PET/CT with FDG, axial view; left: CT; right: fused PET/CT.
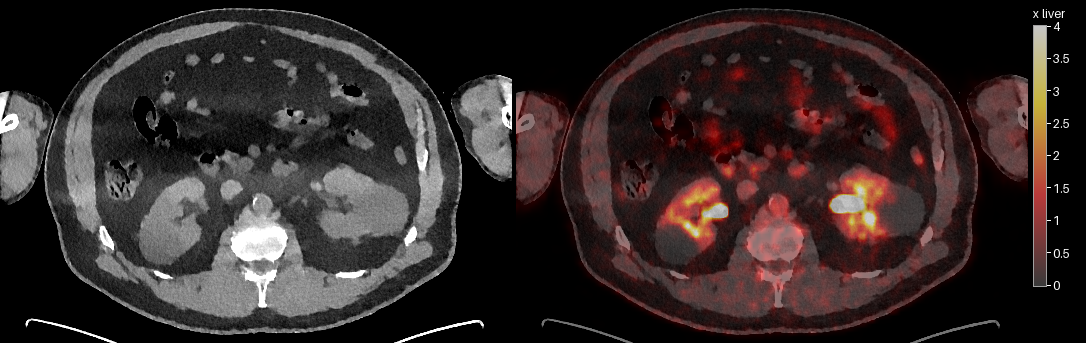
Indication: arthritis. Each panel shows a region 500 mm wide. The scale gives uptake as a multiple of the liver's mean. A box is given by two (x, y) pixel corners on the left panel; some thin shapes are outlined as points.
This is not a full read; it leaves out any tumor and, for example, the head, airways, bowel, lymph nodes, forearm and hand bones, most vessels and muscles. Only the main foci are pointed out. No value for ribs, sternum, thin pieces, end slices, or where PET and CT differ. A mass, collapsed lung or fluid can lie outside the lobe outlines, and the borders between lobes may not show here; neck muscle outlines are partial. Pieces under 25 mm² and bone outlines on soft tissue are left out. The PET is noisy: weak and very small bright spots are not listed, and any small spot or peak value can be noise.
Abdomen.
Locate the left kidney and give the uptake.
At (321, 168)-(387, 236); mean uptake 1.5 times the liver's.
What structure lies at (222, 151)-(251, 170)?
Pancreas, mean uptake 0.6 times the liver's.
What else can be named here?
Left psoas: (288, 235)-(299, 260)
Left ribs: (417, 150)-(427, 169) and (405, 227)-(416, 245) and (337, 270)-(365, 277)
Right kidney: (141, 177)-(203, 254); mean uptake 1.3 times the liver's
Left deep back muscles: (269, 276)-(354, 312); mean uptake 0.4 times the liver's
Right psoas: (215, 236)-(233, 266); mean uptake 0.2 times the liver's
Vertebra: (233, 235)-(286, 260) and (245, 272)-(275, 306); mean uptake 0.7 times the liver's
Inferior vena cava: (221, 180)-(241, 199); mean uptake 0.9 times the liver's
Right ribs: (100, 226)-(113, 249) and (155, 270)-(171, 279)
Aorta: (252, 192)-(272, 214); mean uptake 1.2 times the liver's
Right deep back muscles: (161, 280)-(256, 314); mean uptake 0.4 times the liver's
Increased uptake in or close to the left kidney lies at (313, 180)-(360, 231) and (359, 189)-(365, 196); highest among them: peak above 4 times the liver's mean, the top of the scale. Increased uptake in or close to the right kidney lies at (154, 210)-(157, 218), (160, 203)-(211, 237) and (167, 188)-(200, 206); highest among them: peak above 4 times the liver's mean, the top of the scale.